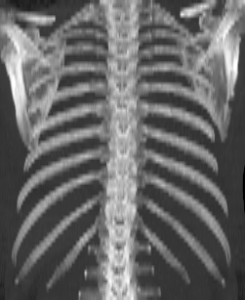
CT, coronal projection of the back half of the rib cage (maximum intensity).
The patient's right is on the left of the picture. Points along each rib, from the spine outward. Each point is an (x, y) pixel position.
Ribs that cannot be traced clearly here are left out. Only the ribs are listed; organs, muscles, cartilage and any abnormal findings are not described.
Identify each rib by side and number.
Right rib 1: (92, 11) (72, 19)
Left rib 1: (150, 11) (170, 17)
Right rib 2: (93, 20) (52, 34)
Left rib 2: (151, 20)
Right rib 3: (94, 32) (73, 32)
Left rib 3: (152, 35) (173, 36)
Right rib 4: (94, 49) (73, 49)
Left rib 4: (152, 51) (173, 51)
Right rib 5: (93, 67) (72, 68)
Left rib 5: (151, 68) (172, 66)
Right rib 6: (92, 85) (71, 91)
Left rib 6: (150, 85) (171, 87) (192, 93)
Right rib 7: (92, 109) (71, 114) (51, 122)
Left rib 7: (150, 109) (171, 112) (192, 120)
Right rib 8: (93, 130) (72, 135) (51, 143)
Left rib 8: (151, 131) (172, 139) (193, 149)
Right rib 9: (93, 153) (72, 160) (51, 170)
Left rib 9: (151, 155) (172, 165) (192, 175)
Right rib 10: (92, 176) (71, 185) (49, 200)
Left rib 10: (150, 177) (170, 189) (190, 202)
Right rib 11: (90, 203) (68, 219) (46, 241)
Left rib 11: (149, 203) (168, 218) (188, 238)
Right rib 12: (88, 234) (67, 262) (48, 284)
Left rib 12: (147, 232) (167, 254) (187, 279)